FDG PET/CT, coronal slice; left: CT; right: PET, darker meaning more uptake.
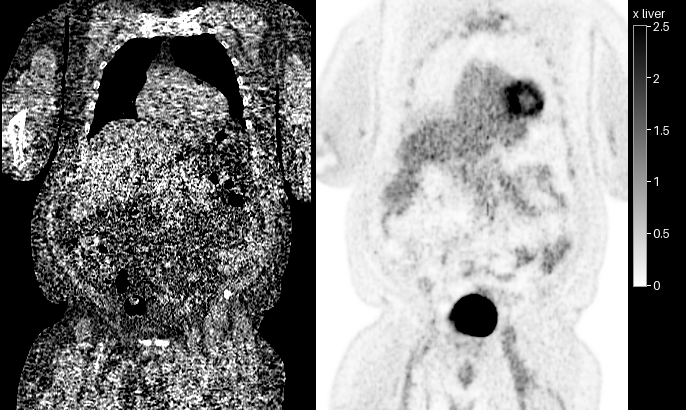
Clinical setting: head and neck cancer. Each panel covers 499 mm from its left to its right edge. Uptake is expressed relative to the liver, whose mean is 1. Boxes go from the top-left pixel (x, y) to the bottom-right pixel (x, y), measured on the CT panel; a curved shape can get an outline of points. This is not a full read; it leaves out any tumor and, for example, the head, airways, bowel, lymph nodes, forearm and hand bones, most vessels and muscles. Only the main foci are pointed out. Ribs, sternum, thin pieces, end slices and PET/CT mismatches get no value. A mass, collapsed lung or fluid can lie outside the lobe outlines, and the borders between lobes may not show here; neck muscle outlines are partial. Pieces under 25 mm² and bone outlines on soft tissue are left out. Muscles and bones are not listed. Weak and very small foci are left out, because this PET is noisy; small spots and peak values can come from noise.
The plane lies in the front part of the trunk.
[{"structure": "gallbladder", "location": "(112, 177) to (134, 203)", "uptake": "mean uptake 0.2 times the liver's"}, {"structure": "liver", "location": "(70, 122) to (195, 220)", "uptake": "mean uptake on this slice 0.9 times the whole liver's mean"}, {"structure": "right middle lobe", "location": "(88, 86) to (140, 140)", "uptake": "mean uptake 0.3 times the liver's"}, {"structure": "left upper lobe", "location": "(169, 35) to (243, 126)", "uptake": "mean uptake 0.3 times the liver's"}, {"structure": "right upper lobe", "location": "(98, 40) to (160, 96)", "uptake": "mean uptake 0.1 times the liver's"}, {"structure": "pancreas", "location": "(152, 163) to (190, 207)", "uptake": "mean uptake 0.7 times the liver's"}, {"structure": "stomach", "location": "(190, 132) to (212, 150)", "uptake": "mean uptake 0.8 times the liver's"}, {"structure": "myocardium", "location": "(179, 86) to (228, 122)", "uptake": "mean uptake 1.9 times the liver's"}, {"structure": "right atrium", "location": "(135, 82) to (160, 119)", "uptake": "mean uptake 0.9 times the liver's"}, {"structure": "left ventricle", "location": "(195, 92) to (222, 118)", "uptake": "mean uptake 2.1 times the liver's"}, {"structure": "right ventricle", "location": "(155, 81) to (197, 125)", "uptake": "mean uptake 1.2 times the liver's"}, {"structure": "aorta", "location": "(147, 70) to (165, 91)", "uptake": "mean uptake 0.8 times the liver's"}, {"structure": "left external iliac or femoral artery", "location": "(193, 325) to (199, 343)"}, {"structure": "left femoral vein", "location": "(186, 334) to (196, 353)", "uptake": "mean uptake 1.0 times the liver's"}, {"structure": "portal and splenic vein", "location": "(141, 154) to (148, 160) and (175, 180) to (179, 182)"}, {"structure": "pulmonary artery", "location": "(171, 67) to (192, 81)", "uptake": "mean uptake 0.9 times the liver's"}]
Further areas of uptake in the abdomen or pelvis: (133, 294) to (180, 336); peak above 2.5 times the liver's mean, the top of the scale.